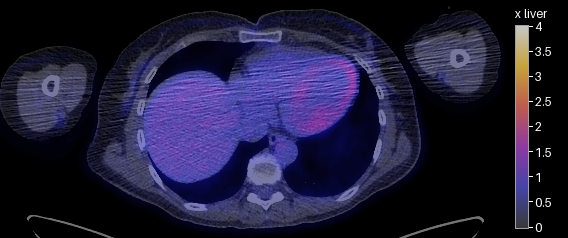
[18F]FDG PET/CT, axial slice; PET fused with CT.
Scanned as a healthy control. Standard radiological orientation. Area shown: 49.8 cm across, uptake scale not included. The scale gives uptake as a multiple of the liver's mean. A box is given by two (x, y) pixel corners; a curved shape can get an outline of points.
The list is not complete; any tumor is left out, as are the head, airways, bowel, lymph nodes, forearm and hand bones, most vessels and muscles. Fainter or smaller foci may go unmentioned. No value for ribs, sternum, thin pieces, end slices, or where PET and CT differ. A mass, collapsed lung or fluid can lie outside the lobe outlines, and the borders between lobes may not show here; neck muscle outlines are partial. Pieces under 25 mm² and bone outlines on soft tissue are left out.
Lower chest and upper abdomen.
On this slice:
Liver: (144, 73)-(238, 181); mean uptake on this slice 1.0 times the whole liver's mean
Lower lobe of the left lung: (284, 106)-(378, 196); about 0.3 x liver
Lower lobe of the right lung: outline (264, 137) (268, 144) (246, 163) (240, 187) (220, 201) (193, 202) (179, 196) (161, 179) (155, 168) (175, 182) (200, 182) (229, 162) (239, 142) (255, 143); about 0.4 x liver
Middle lobe of the right lung: (149, 42)-(252, 93); about 0.2 x liver
Upper lobe of the left lung: (351, 69)-(378, 110)
Heart muscle: outline (332, 55) (347, 58) (353, 64) (356, 73) (353, 99) (342, 116) (327, 128) (307, 136) (295, 134) (281, 119) (281, 98) (311, 64); about 1.1 x liver
Right atrium: (234, 78)-(273, 117); about 0.8 x liver
Left ventricle: (291, 63)-(348, 125); about 0.9 x liver
Right ventricle: (248, 46)-(327, 102); about 0.8 x liver
Aorta: (275, 140)-(298, 165); about 0.8 x liver
IVC: (238, 117)-(268, 141); about 0.8 x liver
Left paraspinal muscles: (271, 201)-(322, 219); about 0.3 x liver
Right paraspinal muscles: (217, 204)-(262, 220); about 0.3 x liver
Left humerus: (450, 49)-(469, 67); about 0.3 x liver
Right humerus: (42, 75)-(59, 96); about 0.3 x liver
Sternum: (239, 31)-(280, 41)
Vertebra: (248, 160)-(280, 183) and (248, 195)-(282, 208)
Right ribs: (146, 69)-(156, 82) and (137, 101)-(143, 114) and (138, 130)-(143, 149) and (149, 166)-(163, 188) and (184, 203)-(205, 209)
Left ribs: (355, 57)-(370, 72) and (377, 86)-(382, 99) and (378, 110)-(385, 123) and (374, 140)-(380, 162) and (337, 187)-(357, 200)